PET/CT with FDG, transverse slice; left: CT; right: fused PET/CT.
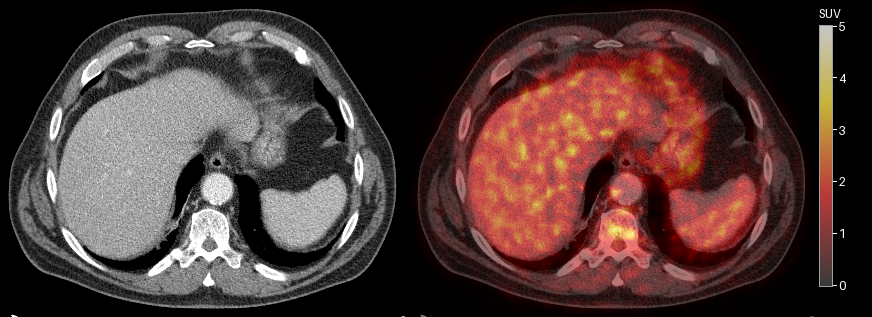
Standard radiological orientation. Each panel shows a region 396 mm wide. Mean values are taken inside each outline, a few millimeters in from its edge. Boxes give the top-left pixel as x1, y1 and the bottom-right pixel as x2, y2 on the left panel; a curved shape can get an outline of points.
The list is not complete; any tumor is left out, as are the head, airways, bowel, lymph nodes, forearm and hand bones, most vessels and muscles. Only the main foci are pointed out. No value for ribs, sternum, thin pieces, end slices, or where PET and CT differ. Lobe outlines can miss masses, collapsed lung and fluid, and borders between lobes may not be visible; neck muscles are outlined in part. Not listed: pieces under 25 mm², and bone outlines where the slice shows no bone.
Lower chest and upper abdomen.
| Structure | Location | Uptake |
|---|---|---|
| liver | x1=58 y1=70 x2=256 y2=258 | SUVmean about 2.0 |
| left lower lobe | outline 236,176 253,179 259,200 259,218 265,230 261,237 264,240 273,240 281,251 310,253 327,247 336,239 327,252 296,266 269,263 257,255 246,241 238,221 240,193 | SUVmean about 0.6, well below the liver |
| right lower lobe | outline 174,230 173,243 150,266 121,269 109,266 95,256 127,262 161,247 and outline 197,156 202,156 204,170 191,183 181,210 174,215 178,180 189,162 | - |
| right middle lobe | x1=85 y1=76 x2=99 y2=89 | - |
| left upper lobe | outline 315,80 321,83 333,99 344,127 342,139 337,138 339,127 331,111 317,96 | - |
| spleen | x1=262 y1=176 x2=345 y2=246 | SUVmean about 1.6, below the liver |
| stomach | x1=252 y1=119 x2=284 y2=167 | SUVmean about 2.0, similar to the liver |
| aorta | x1=202 y1=173 x2=233 y2=204 | SUVmean about 1.3, below the liver |
| inferior vena cava | x1=174 y1=143 x2=197 y2=164 | SUVmean about 1.2, below the liver |
| left deep back muscles | x1=214 y1=262 x2=267 y2=293 | SUVmean about 0.8 |
| right deep back muscles | x1=152 y1=260 x2=204 y2=290 | SUVmean about 0.9 |
| sternum | x1=188 y1=40 x2=211 y2=46 | - |
| vertebrae (parts of two levels) | x1=178 y1=210 x2=241 y2=267 and x1=203 y1=273 x2=213 y2=286 | SUVmean about 2.2 |
| right ribs | x1=81 y1=73 x2=91 y2=84 and x1=49 y1=110 x2=60 y2=139 and x1=48 y1=170 x2=56 y2=202 and x1=63 y1=230 x2=104 y2=269 and x1=149 y1=250 x2=180 y2=273 | - |
| left ribs | x1=340 y1=99 x2=353 y2=127 and x1=355 y1=154 x2=362 y2=182 and x1=339 y1=213 x2=358 y2=247 and x1=255 y1=264 x2=284 y2=279 | - |